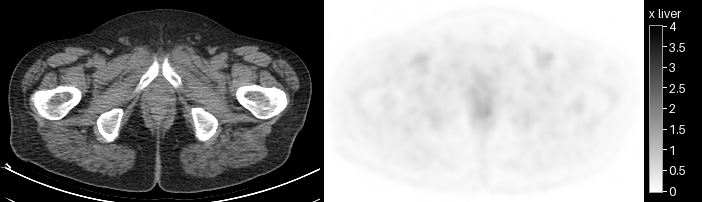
PET/CT with FDG, axial slice; left: CT; right: PET, darker meaning more uptake.
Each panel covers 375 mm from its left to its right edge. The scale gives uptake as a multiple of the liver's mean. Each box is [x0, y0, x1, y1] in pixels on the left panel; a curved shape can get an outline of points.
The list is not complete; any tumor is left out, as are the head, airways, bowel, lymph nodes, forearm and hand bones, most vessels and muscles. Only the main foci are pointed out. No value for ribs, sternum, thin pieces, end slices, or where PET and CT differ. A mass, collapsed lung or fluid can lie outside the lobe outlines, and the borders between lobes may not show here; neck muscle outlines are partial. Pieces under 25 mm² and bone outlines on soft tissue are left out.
Pelvic level.
| Structure | Location | Uptake |
|---|---|---|
| left gluteus maximus | [182, 125, 269, 175] | about 0.2 x liver |
| right gluteus maximus | [41, 125, 134, 173] | about 0.3 x liver |
| left iliopsoas muscle | [233, 64, 254, 81] | about 0.3 x liver |
| right iliopsoas muscle | [65, 66, 84, 84] | about 0.4 x liver |
| left ischium | [192, 107, 217, 140] | about 0.4 x liver |
| left body of the pubic bone | [162, 59, 180, 87] | - |
| right ischium | [97, 109, 121, 141] | about 0.5 x liver |
| right pubis | [136, 61, 157, 90] | - |
| left femur | [236, 85, 286, 118] | about 0.2 x liver |
| right femur | [32, 86, 81, 119] | about 0.3 x liver |